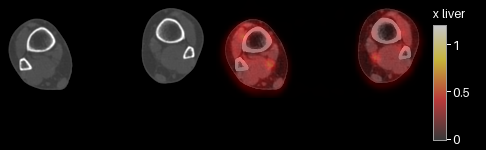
18F-FDG PET/CT, axial slice (bone window); left: CT; right: fused PET/CT.
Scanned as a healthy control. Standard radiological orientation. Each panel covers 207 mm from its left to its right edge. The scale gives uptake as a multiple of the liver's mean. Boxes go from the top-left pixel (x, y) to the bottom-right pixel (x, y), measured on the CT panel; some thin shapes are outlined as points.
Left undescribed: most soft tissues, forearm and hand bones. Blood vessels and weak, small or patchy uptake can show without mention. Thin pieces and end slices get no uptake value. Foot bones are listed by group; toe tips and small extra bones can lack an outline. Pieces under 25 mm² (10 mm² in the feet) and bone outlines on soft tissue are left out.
Lower legs.
[{"structure": "left fibula", "location": "(183, 46) to (194, 59)"}, {"structure": "right fibula", "location": "(19, 57) to (31, 71)"}, {"structure": "left tibia", "location": "(155, 17) to (184, 43)", "uptake": "mean uptake 0.1 times the liver's"}, {"structure": "right tibia", "location": "(26, 26) to (55, 52)", "uptake": "mean uptake 0.2 times the liver's"}]